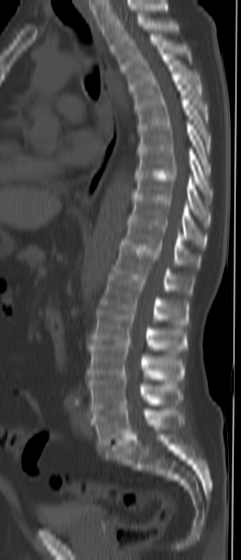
CT, curved sagittal reformat along the spine, bone window.
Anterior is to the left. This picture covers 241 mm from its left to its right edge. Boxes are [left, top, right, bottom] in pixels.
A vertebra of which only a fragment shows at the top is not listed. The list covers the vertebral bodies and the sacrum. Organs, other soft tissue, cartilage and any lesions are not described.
Vertebral levels from the top down:
- T1: [95, 5, 115, 25]
- T2: [105, 25, 127, 45]
- T3: [116, 43, 139, 65]
- T4: [126, 60, 151, 86]
- T5: [133, 84, 160, 105]
- T6: [138, 103, 169, 126]
- T7: [140, 130, 172, 149]
- T8: [139, 150, 176, 174]
- T9: [138, 175, 173, 199]
- T10: [132, 203, 169, 224]
- T11: [125, 225, 163, 254]
- T12: [115, 250, 153, 279]
- L1: [103, 279, 141, 309]
- L2: [94, 310, 132, 341]
- L3: [90, 345, 128, 374]
- L4: [90, 380, 125, 409]
- L5: [92, 409, 128, 444]
- Sacrum and coccyx: [106, 430, 212, 549]